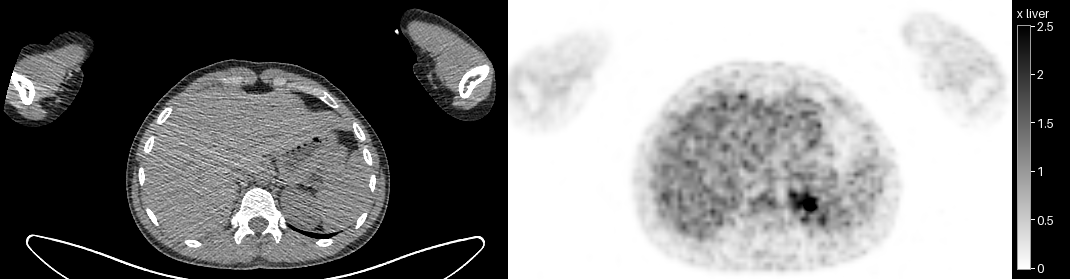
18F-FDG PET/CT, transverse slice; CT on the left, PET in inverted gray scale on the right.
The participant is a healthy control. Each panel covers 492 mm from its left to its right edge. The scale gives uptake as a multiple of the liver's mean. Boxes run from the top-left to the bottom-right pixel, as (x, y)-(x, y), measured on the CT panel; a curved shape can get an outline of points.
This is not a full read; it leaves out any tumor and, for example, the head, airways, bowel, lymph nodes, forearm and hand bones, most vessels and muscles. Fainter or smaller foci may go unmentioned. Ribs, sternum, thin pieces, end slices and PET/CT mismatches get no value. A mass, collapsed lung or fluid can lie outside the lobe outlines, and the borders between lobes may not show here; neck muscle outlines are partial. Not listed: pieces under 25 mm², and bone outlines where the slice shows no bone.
Abdomen.
On this slice:
Left kidney: (284, 192)-(314, 224)
Liver: (146, 87)-(338, 237); here 1.1 times the whole liver's mean
Left lower lobe: (298, 230)-(335, 237)
Spleen: (312, 146)-(367, 229); mean uptake 0.8 times the liver's
Stomach: (275, 132)-(338, 185); mean uptake 0.8 times the liver's; in or next to it: peak uptake 2.5 times the liver's mean
Aorta: (255, 170)-(271, 185)
Inferior vena cava: (236, 172)-(244, 178)
Left deep back muscles: (263, 236)-(316, 260); mean uptake 0.3 times the liver's
Right deep back muscles: (204, 237)-(254, 260); mean uptake 0.3 times the liver's
Left humerus: (459, 64)-(488, 97); mean uptake 0.2 times the liver's
Right humerus: (12, 73)-(34, 104); mean uptake 0.2 times the liver's
Vertebra: (235, 188)-(280, 243); mean uptake 1.2 times the liver's
Right ribs: (158, 108)-(170, 124) and (144, 137)-(153, 152) and (138, 168)-(143, 184) and (147, 210)-(157, 224) and (232, 217)-(237, 226) and (186, 241)-(200, 246)
Left ribs: (320, 93)-(337, 107) and (354, 124)-(364, 139) and (365, 150)-(371, 164) and (369, 176)-(374, 190) and (355, 213)-(365, 227) and (279, 217)-(284, 226) and (317, 239)-(331, 246)
On PET there is increased uptake at (282, 193)-(309, 212), in or next to the left kidney (peak above 2.5 times the liver's mean, the top of the scale).